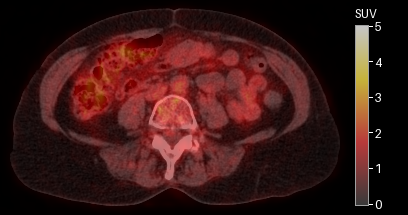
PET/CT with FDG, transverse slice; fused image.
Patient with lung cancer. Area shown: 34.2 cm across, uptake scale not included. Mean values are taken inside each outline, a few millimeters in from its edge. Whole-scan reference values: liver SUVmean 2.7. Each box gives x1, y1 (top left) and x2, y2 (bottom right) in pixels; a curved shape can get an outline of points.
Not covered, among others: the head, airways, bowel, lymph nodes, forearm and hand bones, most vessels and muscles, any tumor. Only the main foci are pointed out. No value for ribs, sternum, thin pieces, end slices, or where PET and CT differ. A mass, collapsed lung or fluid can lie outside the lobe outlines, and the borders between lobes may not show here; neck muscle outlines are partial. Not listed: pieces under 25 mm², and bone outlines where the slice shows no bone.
Abdominal level.
Structures:
- Aorta: x1=170 y1=74 x2=189 y2=92; mean SUV 1.9, below the liver
- IVC: x1=145 y1=85 x2=166 y2=99
- Left paraspinal muscles: x1=179 y1=147 x2=239 y2=184; mean SUV 0.8
- Right paraspinal muscles: x1=104 y1=147 x2=163 y2=184; mean SUV 0.8
- Left psoas muscle: x1=199 y1=97 x2=226 y2=127; mean SUV 1.1
- Right psoas muscle: x1=119 y1=94 x2=144 y2=129; mean SUV 1.1
- Vertebra: x1=150 y1=96 x2=195 y2=129 and outline 188,136 196,149 185,149 180,153 173,162 172,176 165,178 168,164 160,151 151,146 153,140 156,137 161,139 173,150 180,140; mean SUV 1.8